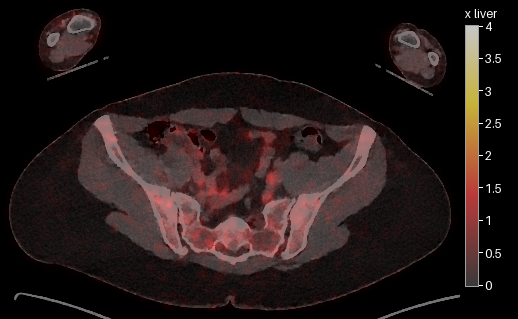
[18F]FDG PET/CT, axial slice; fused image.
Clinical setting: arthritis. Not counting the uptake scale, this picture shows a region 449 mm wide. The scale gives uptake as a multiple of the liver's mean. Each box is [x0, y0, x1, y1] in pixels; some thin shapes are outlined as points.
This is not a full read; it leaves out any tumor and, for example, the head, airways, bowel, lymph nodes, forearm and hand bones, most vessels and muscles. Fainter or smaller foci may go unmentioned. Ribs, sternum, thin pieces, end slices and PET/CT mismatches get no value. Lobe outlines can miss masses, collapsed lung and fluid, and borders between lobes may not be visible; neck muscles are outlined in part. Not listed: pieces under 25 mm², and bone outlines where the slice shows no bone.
The slice passes through the pelvis.
The left iliac artery is at [273, 158, 280, 167]. Right iliac artery at [192, 157, 199, 167]. Left iliac vein at [267, 172, 280, 185]. Right iliac vein: [192, 168, 202, 181]. Left deep back muscles at [243, 257, 266, 270]. The right deep back muscles are at [197, 254, 226, 268]. Left gluteus maximus [301, 228, 346, 259]: mean uptake 0.2 times the liver's. The right gluteus maximus is at outline 109,212 125,215 146,229 168,249 169,256 156,253 110,224 106,219, mean uptake 0.2 times the liver's. Left gluteus medius outline 375,152 380,152 383,160 383,181 376,196 333,230 313,236 313,223 327,200 359,177: mean uptake 0.2 times the liver's. Right gluteus medius, outline 84,149 94,152 107,168 125,178 145,198 155,218 154,228 146,227 131,214 96,196 81,182 78,163, mean uptake 0.2 times the liver's. The right gluteus minimus is at [93, 135, 120, 173]. Left iliopsoas [275, 139, 357, 191]: mean uptake 0.2 times the liver's. Right iliopsoas [118, 135, 192, 185]: mean uptake 0.2 times the liver's. The left ilium is at outline 364,125 375,131 366,163 327,194 307,231 306,246 290,258 284,258 290,236 290,213 297,197 326,190 348,169 356,155, mean uptake 0.6 times the liver's. The right ilium is at outline 102,114 108,114 118,146 128,163 148,182 172,193 172,203 177,208 177,235 183,253 175,252 162,238 144,188 110,158 104,137 95,124, mean uptake 0.6 times the liver's. Sacrum [172, 193, 292, 264]: mean uptake 0.6 times the liver's.